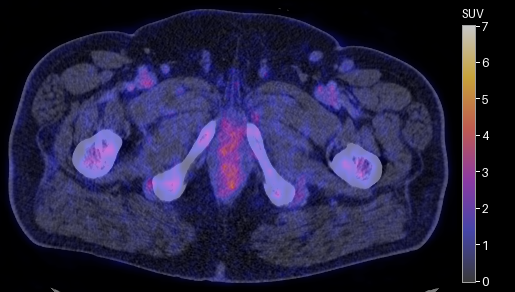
PET/CT with FDG, axial slice; PET fused with CT.
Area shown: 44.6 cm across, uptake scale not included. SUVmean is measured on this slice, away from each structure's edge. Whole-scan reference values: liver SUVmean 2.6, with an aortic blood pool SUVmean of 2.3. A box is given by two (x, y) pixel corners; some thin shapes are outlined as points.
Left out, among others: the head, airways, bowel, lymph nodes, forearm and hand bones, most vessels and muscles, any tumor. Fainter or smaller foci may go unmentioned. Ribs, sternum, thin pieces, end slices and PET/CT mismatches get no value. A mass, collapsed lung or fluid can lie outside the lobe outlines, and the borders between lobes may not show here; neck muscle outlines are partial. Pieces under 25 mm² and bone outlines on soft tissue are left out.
Pelvis.
On this slice:
Left gluteus maximus: (257, 198)-(400, 263); mean SUV 0.5
Right gluteus maximus: (46, 178)-(189, 254); mean SUV 0.5
Left iliopsoas muscle: (344, 124)-(354, 140)
Right iliopsoas muscle: (103, 98)-(123, 125); mean SUV 0.8
Left ischiopubic ramus and ischium: outline (247, 124) (257, 127) (269, 163) (294, 189) (288, 203) (277, 205) (267, 196) (263, 172) (247, 139); mean SUV 1.6
Right ischiopubic ramus and ischium: outline (210, 121) (214, 121) (214, 133) (189, 164) (182, 193) (176, 199) (160, 199) (153, 191) (153, 178) (182, 163) (201, 129); mean SUV 1.8
Left femur: (330, 143)-(381, 188); mean SUV 1.5
Right femur: (72, 130)-(121, 178); mean SUV 1.8